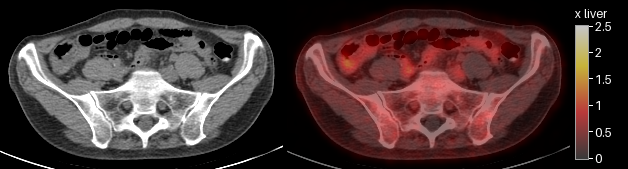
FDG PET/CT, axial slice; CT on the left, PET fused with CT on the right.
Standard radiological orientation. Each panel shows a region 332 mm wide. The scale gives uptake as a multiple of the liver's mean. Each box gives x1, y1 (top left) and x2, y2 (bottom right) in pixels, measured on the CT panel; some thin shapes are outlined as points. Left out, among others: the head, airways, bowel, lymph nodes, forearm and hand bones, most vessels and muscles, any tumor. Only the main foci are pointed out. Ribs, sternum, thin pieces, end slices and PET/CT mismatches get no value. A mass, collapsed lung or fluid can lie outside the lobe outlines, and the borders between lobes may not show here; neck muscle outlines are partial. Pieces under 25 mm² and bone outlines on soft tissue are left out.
Pelvic level.
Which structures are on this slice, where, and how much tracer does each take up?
| Structure | Location | Uptake |
|---|---|---|
| left iliac artery | x1=170 y1=55 x2=175 y2=61 | - |
| right iliac artery | x1=113 y1=59 x2=120 y2=66 | - |
| left iliac vein | x1=161 y1=67 x2=177 y2=81 | - |
| right iliac vein | x1=112 y1=66 x2=123 y2=80 | - |
| left deep back muscles | x1=151 y1=135 x2=179 y2=148 | mean uptake 0.4 times the liver's |
| right deep back muscles | x1=113 y1=134 x2=138 y2=149 | mean uptake 0.4 times the liver's |
| right gluteus maximus | x1=64 y1=132 x2=88 y2=145 | - |
| left gluteus medius | outline 259,61 262,61 264,67 259,83 224,124 216,129 208,129 207,120 215,105 224,94 244,80 | mean uptake 0.3 times the liver's |
| right gluteus medius | outline 24,75 76,110 87,123 86,132 73,130 49,113 24,88 | mean uptake 0.4 times the liver's |
| left psoas | x1=173 y1=54 x2=202 y2=79 | mean uptake 0.2 times the liver's |
| left iliacus | outline 241,53 242,66 235,76 210,90 198,87 200,81 229,73 | mean uptake 0.3 times the liver's |
| right iliopsoas | x1=45 y1=58 x2=112 y2=93 | mean uptake 0.4 times the liver's |
| left ilium | outline 248,33 260,41 249,70 212,103 202,123 204,137 194,144 187,144 182,135 183,120 198,104 201,95 216,93 239,74 244,65 245,35 | mean uptake 0.6 times the liver's |
| right ilium | outline 28,44 33,45 41,71 51,82 71,95 80,96 92,92 91,98 95,107 110,126 111,136 105,147 101,148 92,141 92,129 78,107 63,94 37,79 26,61 19,56 | mean uptake 0.6 times the liver's |
| sacrum | x1=92 y1=71 x2=199 y2=146 | mean uptake 0.6 times the liver's |